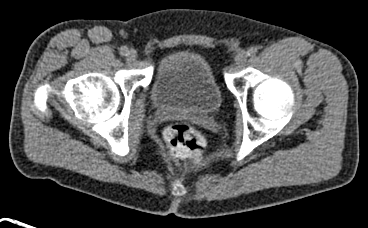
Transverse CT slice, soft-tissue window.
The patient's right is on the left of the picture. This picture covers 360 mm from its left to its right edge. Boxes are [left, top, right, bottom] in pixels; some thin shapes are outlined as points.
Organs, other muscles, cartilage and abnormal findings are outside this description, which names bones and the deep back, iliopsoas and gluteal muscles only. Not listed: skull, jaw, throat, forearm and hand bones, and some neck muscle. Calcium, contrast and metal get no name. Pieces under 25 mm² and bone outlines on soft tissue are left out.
The slice passes through the pelvis.
| Structure | Location |
|---|---|
| left hip bone around the acetabulum | [224, 68, 291, 159] |
| right acetabulum, superior pubic ramus and ischium | outline 149,66 153,68 151,79 145,87 135,90 130,100 126,117 128,151 121,156 114,153 92,127 95,121 123,110 123,92 115,82 115,72 |
| coccyx or lowest sacrum | [175, 181, 183, 194] |
| left femur | [254, 78, 295, 119] |
| right femur | [33, 73, 119, 123] |
| left gluteus maximus | [199, 132, 341, 198] |
| right gluteus maximus | outline 28,116 84,145 120,169 155,175 161,182 161,189 152,192 37,160 26,149 23,125 |
| left gluteus medius | [306, 76, 342, 140] |
| left gluteus minimus | [293, 69, 321, 128] |
| left iliopsoas | [251, 44, 298, 71] |
| right iliopsoas | [88, 45, 116, 66] |